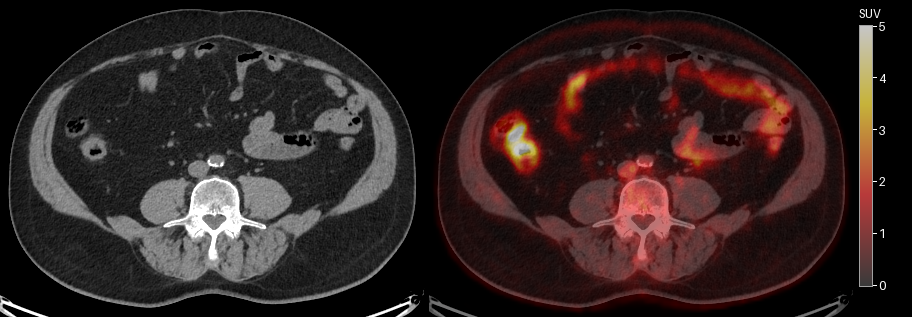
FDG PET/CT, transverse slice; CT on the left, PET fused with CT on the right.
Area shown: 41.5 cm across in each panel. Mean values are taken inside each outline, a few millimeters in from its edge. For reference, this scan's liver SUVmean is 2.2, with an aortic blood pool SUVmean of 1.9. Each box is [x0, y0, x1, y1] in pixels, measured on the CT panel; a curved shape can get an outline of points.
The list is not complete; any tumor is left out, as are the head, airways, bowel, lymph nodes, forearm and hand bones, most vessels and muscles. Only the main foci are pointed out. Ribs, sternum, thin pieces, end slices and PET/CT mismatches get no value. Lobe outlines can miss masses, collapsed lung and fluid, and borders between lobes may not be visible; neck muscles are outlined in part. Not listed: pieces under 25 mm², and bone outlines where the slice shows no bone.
The slice passes through the abdomen.
Anatomy and uptake:
Aorta: [213, 155, 221, 165]
IVC: [188, 160, 207, 176]; mean SUV 1.8, below the liver
Left paraspinal muscles: [221, 230, 284, 278]; mean SUV 0.6
Right paraspinal muscles: [143, 232, 206, 277]; mean SUV 0.6
Left psoas muscle: [241, 177, 286, 217]; mean SUV 0.6
Right psoas muscle: [143, 180, 186, 220]; mean SUV 0.5
Vertebra: outline 213,178 229,182 237,192 239,214 264,228 245,224 236,235 222,229 215,237 210,255 212,237 205,229 190,235 183,225 164,225 184,218 190,209 193,189 200,182; mean SUV 1.6
Further areas of uptake in the abdomen or pelvis: [79, 125, 103, 155]; peak above the display maximum of SUV 5.